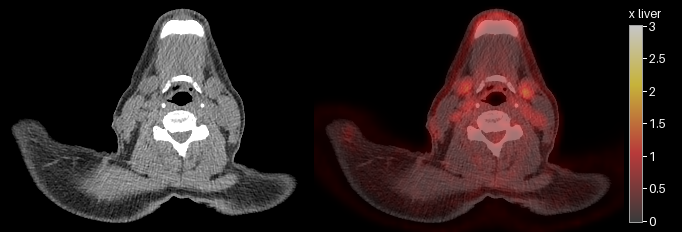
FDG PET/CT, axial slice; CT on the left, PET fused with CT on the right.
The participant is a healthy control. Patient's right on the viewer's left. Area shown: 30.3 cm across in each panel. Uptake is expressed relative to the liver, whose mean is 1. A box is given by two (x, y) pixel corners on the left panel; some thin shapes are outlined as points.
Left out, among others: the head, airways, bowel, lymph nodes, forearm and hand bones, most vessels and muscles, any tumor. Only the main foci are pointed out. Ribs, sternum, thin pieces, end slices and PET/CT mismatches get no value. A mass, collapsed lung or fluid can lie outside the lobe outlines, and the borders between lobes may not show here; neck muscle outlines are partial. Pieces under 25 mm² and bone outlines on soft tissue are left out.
Level of the middle cervical spine.
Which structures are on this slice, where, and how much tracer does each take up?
The cervical vertebrae (parts of two levels) are at (169, 111)-(187, 116) and (154, 114)-(208, 156).